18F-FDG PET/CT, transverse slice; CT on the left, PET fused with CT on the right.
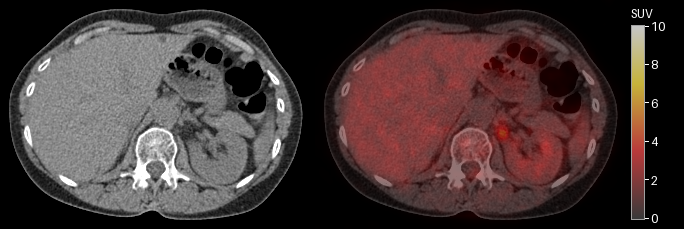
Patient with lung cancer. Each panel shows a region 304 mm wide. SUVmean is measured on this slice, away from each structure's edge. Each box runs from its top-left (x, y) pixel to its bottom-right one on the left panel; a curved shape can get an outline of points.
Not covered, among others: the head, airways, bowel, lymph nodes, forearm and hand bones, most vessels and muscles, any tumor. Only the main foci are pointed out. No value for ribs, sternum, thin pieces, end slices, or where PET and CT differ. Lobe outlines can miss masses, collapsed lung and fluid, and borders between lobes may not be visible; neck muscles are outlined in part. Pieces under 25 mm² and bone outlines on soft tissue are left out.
Abdominal level.
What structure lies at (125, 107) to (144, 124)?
Inferior vena cava, SUVmean about 1.6, below the liver.
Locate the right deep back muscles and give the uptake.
At (82, 181) to (150, 209); SUVmean about 0.7.
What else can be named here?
Spleen: (254, 119) to (273, 161); SUVmean about 1.7, similar to the liver
Right psoas: (125, 152) to (132, 164)
Left deep back muscles: (161, 182) to (224, 211); SUVmean about 0.8
Left kidney: (190, 132) to (247, 181); SUVmean about 2.2, above the liver
Aorta: (154, 102) to (180, 124); SUVmean about 1.2, below the liver
Pancreas: (210, 112) to (252, 135); SUVmean about 1.5, below the liver
Liver: (30, 33) to (193, 180); SUVmean about 1.9
Left ribs: (267, 70) to (278, 83) and (278, 98) to (283, 111) and (273, 138) to (280, 157) and (237, 173) to (253, 186)
Vertebra: (121, 127) to (189, 188); SUVmean about 1.7
Left psoas: (179, 147) to (186, 166)
Left adrenal gland: (185, 113) to (198, 124)
Stomach: (164, 53) to (226, 112); SUVmean about 1.5, below the liver
Right adrenal gland: (125, 124) to (135, 143)
Right ribs: (39, 58) to (49, 69) and (27, 82) to (33, 95) and (25, 125) to (30, 143) and (59, 175) to (75, 184)
There is also increased uptake at (184, 130) to (190, 136) (peak SUV 4.6 in this picture).